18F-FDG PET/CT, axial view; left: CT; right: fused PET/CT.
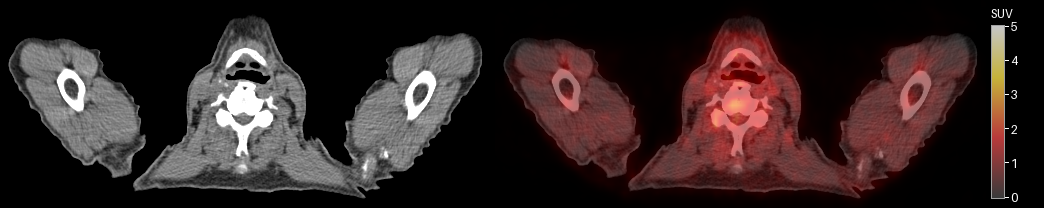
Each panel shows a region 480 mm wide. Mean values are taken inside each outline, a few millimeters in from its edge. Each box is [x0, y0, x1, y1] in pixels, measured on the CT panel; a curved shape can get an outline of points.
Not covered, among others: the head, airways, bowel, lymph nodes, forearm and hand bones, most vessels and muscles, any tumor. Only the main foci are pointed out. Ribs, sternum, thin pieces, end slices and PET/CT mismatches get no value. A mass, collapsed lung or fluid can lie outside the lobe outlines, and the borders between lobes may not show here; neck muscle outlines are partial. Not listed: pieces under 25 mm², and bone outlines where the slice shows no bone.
Middle of the neck.
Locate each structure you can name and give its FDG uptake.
[{"structure": "left paraspinal muscles (part)", "location": "[251, 136, 276, 162]", "uptake": "mean SUV 1.0"}, {"structure": "right paraspinal muscles (part)", "location": "[206, 134, 233, 161]", "uptake": "mean SUV 1.2"}, {"structure": "left humerus", "location": "[405, 70, 435, 120]", "uptake": "mean SUV 0.9"}, {"structure": "right humerus", "location": "[57, 69, 84, 111]", "uptake": "mean SUV 0.8"}, {"structure": "left scapula", "location": "[380, 151, 387, 157]"}, {"structure": "cervical vertebrae (parts of two levels)", "location": "[212, 83, 262, 112] and [266, 97, 276, 108] and outline 229,103 237,112 231,113 231,117 243,127 253,120 255,114 251,112 258,108 256,113 267,110 271,114 271,121 266,126 258,124 248,132 246,153 243,150 237,154 238,133 229,124 223,126 217,121 218,110 231,112", "uptake": "mean SUV 1.9"}]